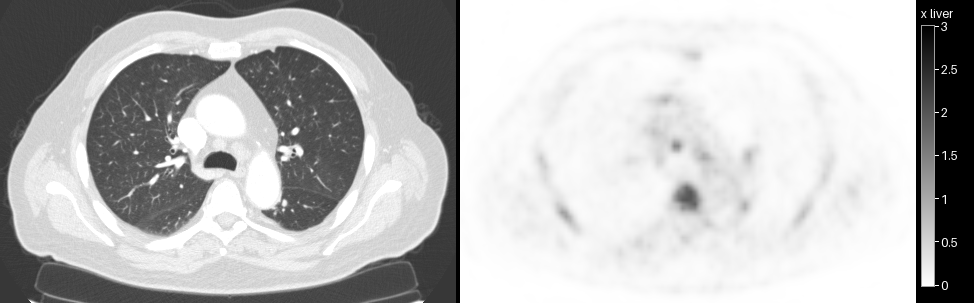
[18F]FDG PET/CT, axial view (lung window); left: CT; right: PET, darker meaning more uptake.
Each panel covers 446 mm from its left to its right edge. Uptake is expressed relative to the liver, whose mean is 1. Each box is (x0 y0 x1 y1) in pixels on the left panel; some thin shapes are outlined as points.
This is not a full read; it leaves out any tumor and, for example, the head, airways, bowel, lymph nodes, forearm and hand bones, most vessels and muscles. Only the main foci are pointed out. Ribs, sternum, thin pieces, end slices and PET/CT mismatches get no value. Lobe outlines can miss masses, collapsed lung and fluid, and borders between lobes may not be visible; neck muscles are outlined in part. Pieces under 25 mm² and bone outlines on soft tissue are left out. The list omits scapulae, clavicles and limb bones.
Thoracic level.
Left lower lobe, (262 187 339 231), mean uptake 0.2 times the liver's. The right lower lobe is at outline 208,187 196,213 173,233 154,236 134,227 155,214 184,203, mean uptake 0.1 times the liver's. Left upper lobe, (235 46 364 199), mean uptake 0.1 times the liver's. Right upper lobe (86 54 230 225): mean uptake 0.1 times the liver's. Aorta, (197 95 245 137) and (246 155 279 208), mean uptake 0.3 times the liver's. Left deep back muscles, (231 232 273 256), mean uptake 0.2 times the liver's. Right deep back muscles, (182 235 219 257), mean uptake 0.2 times the liver's. The sternum is at (209 42 239 57). Vertebrae (parts of three levels), (208 181 242 214) and (208 221 219 228) and (234 221 242 225) and outline 242,223 245,224 244,230 235,234 227,243 223,242 216,234 203,228 208,226 209,228 218,229 220,232 230,232 and (220 248 225 254), mean uptake 1.5 times the liver's. Right ribs at outline 154,44 158,46 158,51 132,60 106,83 109,75 118,64 and (77 147 88 186) and outline 95,203 101,204 114,218 114,222 122,234 115,233 106,225 95,210 and outline 205,209 209,214 207,221 182,246 151,247 155,241 173,237 192,227 202,218. The left ribs are at outline 291,41 298,41 312,49 319,50 335,61 347,75 351,85 355,87 356,93 351,90 342,75 327,60 308,49 291,43 and (365 138 373 174) and outline 354,192 356,194 355,202 344,219 335,227 329,228 336,222 340,206 and (243 213 284 241).